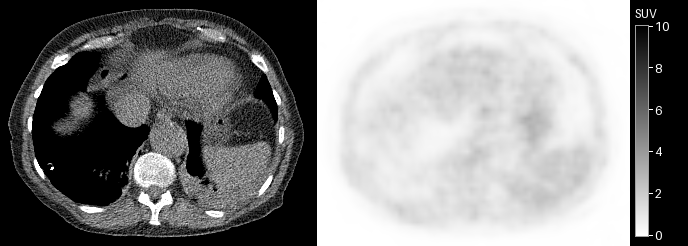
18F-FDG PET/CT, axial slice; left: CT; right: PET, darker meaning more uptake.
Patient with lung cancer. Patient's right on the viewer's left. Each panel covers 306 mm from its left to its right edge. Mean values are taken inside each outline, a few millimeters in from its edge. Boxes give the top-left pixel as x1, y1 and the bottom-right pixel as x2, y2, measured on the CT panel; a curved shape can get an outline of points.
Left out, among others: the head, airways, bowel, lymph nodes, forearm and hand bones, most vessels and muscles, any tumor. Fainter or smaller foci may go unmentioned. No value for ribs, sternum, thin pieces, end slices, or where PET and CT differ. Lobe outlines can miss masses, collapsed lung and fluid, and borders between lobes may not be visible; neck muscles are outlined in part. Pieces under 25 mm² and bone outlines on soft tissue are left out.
Level of the lung bases and upper abdomen.
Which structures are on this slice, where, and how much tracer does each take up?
Liver at x1=54 y1=95 x2=90 y2=132 and x1=143 y1=50 x2=164 y2=77 and x1=118 y1=89 x2=142 y2=99. Left lower lobe: x1=186 y1=121 x2=203 y2=176 and x1=260 y1=90 x2=276 y2=116. Right lower lobe, x1=32 y1=95 x2=148 y2=205, SUVmean 0.7. Right middle lobe x1=41 y1=52 x2=97 y2=97: SUVmean 0.4. Left upper lobe at x1=257 y1=75 x2=270 y2=94. Spleen x1=202 y1=141 x2=270 y2=189: SUVmean 1.8. The stomach is at x1=205 y1=118 x2=230 y2=140. Myocardium: x1=198 y1=66 x2=236 y2=109. Right ventricle, x1=180 y1=55 x2=221 y2=86, SUVmean 1.1. Aorta x1=149 y1=120 x2=187 y2=156: SUVmean 1.4. Inferior vena cava, x1=114 y1=95 x2=148 y2=125, SUVmean 1.4. Left deep back muscles x1=162 y1=203 x2=208 y2=225: SUVmean 1.1. Right deep back muscles x1=103 y1=203 x2=150 y2=223: SUVmean 1.1. The vertebrae (parts of two levels) are at x1=134 y1=152 x2=173 y2=185 and x1=162 y1=190 x2=171 y2=200 and x1=140 y1=192 x2=147 y2=197 and x1=138 y1=200 x2=170 y2=223. Right ribs at x1=52 y1=55 x2=67 y2=68 and x1=35 y1=84 x2=42 y2=96 and x1=28 y1=117 x2=31 y2=129 and x1=34 y1=158 x2=42 y2=177 and x1=80 y1=206 x2=101 y2=211. The left ribs are at x1=254 y1=55 x2=267 y2=69 and x1=274 y1=90 x2=279 y2=103 and x1=279 y1=126 x2=284 y2=140 and x1=260 y1=175 x2=271 y2=194 and x1=206 y1=210 x2=222 y2=216.